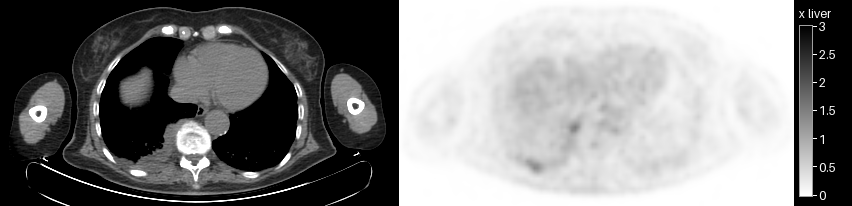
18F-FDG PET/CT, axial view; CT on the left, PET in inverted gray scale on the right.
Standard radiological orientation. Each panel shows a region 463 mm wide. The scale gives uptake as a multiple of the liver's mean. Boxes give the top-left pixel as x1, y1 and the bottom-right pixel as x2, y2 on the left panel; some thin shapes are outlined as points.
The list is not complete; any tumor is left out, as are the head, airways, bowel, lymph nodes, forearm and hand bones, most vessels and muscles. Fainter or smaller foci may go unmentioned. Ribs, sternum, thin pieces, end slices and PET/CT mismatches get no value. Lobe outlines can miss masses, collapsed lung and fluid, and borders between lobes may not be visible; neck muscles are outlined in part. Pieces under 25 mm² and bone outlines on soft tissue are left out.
Lower chest and upper abdomen.
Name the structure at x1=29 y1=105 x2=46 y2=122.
Right humerus, mean uptake 0.1 times the liver's.
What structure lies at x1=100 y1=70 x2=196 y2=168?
Right lower lobe, mean uptake 0.6 times the liver's.
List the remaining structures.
Aorta: x1=205 y1=110 x2=229 y2=136; mean uptake 0.7 times the liver's
Left deep back muscles: x1=200 y1=167 x2=237 y2=184; mean uptake 0.3 times the liver's
Left humerus: x1=347 y1=98 x2=363 y2=114; mean uptake 0.2 times the liver's
Left ribs: x1=273 y1=58 x2=287 y2=74 and x1=295 y1=84 x2=301 y2=97 and x1=298 y1=106 x2=302 y2=119 and x1=296 y1=126 x2=300 y2=138 and x1=278 y1=153 x2=290 y2=168 and x1=243 y1=173 x2=257 y2=177
Liver: x1=120 y1=69 x2=150 y2=104
Left ventricle: x1=217 y1=54 x2=262 y2=102; mean uptake 0.6 times the liver's
Left lower lobe: x1=212 y1=100 x2=297 y2=170; mean uptake 0.3 times the liver's
Right ribs: x1=108 y1=59 x2=118 y2=71 and x1=97 y1=80 x2=104 y2=94 and x1=93 y1=103 x2=97 y2=116 and x1=96 y1=123 x2=100 y2=135 and x1=103 y1=149 x2=114 y2=162 and x1=131 y1=170 x2=145 y2=175
Inferior vena cava: x1=170 y1=87 x2=197 y2=102
Right middle lobe: x1=107 y1=37 x2=181 y2=79; mean uptake 0.3 times the liver's
Myocardium: outline 242,49 253,49 260,54 268,70 268,80 265,89 254,102 244,108 230,110 213,99 210,84 224,63
Left upper lobe: x1=257 y1=53 x2=296 y2=101; mean uptake 0.2 times the liver's
Right deep back muscles: x1=153 y1=167 x2=191 y2=183; mean uptake 0.4 times the liver's
Right atrium: x1=175 y1=59 x2=206 y2=97; mean uptake 0.7 times the liver's
Vertebrae (parts of two levels): x1=177 y1=127 x2=209 y2=153 and x1=181 y1=158 x2=188 y2=162 and x1=200 y1=159 x2=207 y2=163 and x1=181 y1=162 x2=207 y2=179
Right ventricle: x1=190 y1=43 x2=242 y2=87; mean uptake 0.6 times the liver's